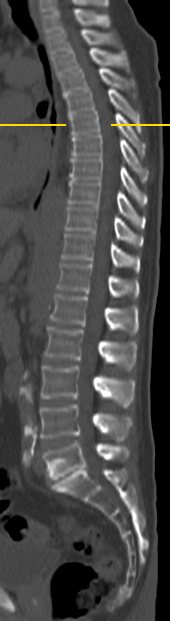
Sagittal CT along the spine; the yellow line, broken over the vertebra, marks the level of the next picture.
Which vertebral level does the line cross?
Level: T6.
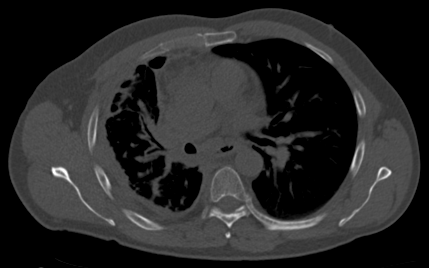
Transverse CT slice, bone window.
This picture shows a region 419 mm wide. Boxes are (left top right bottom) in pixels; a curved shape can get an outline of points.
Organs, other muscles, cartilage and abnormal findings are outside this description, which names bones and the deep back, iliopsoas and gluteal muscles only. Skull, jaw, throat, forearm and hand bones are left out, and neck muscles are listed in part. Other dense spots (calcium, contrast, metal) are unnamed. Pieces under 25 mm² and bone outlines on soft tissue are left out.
Part of T5 at (226 232 230 238). T6 vertebra at (211 166 246 201) and (207 209 246 227). Left 4th rib: (308 45 331 62). Left 5th rib: (355 91 364 117). Left 6th rib at (350 142 363 177). The left 7th rib is at outline 248,197 259,211 281,223 306,221 321,213 323,215 317,223 307,227 268,228 247,207. The right 3rd rib is at (140 51 154 60). The right 4th rib is at (88 110 97 152). Right 5th rib: (96 166 113 197). Right 6th rib: outline 125,210 134,212 163,227 156,229 145,228 130,219. Sternum: (201 31 235 46). Left scapula at outline 383,166 390,170 390,174 377,182 363,206 347,221 339,225 343,218 349,216 364,202 379,168. The right scapula is at outline 53,166 64,167 82,198 97,213 111,219 114,224 112,225 90,210 69,182 53,175 51,171. Left deep back muscles: (234 220 270 244). Right deep back muscles: (187 220 223 242).